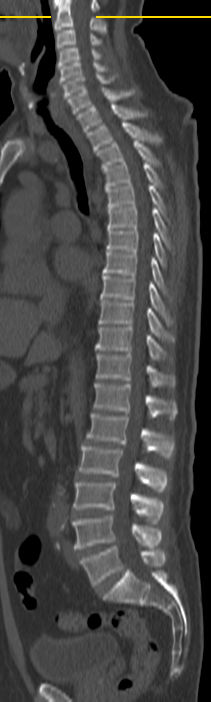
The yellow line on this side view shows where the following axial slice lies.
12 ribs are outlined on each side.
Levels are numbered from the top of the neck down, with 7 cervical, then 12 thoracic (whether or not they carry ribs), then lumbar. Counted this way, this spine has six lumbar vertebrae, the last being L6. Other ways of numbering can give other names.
The line crosses the C2 vertebral body.
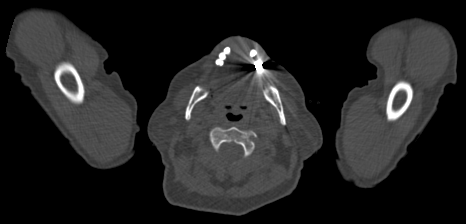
Transverse CT slice, bone window.
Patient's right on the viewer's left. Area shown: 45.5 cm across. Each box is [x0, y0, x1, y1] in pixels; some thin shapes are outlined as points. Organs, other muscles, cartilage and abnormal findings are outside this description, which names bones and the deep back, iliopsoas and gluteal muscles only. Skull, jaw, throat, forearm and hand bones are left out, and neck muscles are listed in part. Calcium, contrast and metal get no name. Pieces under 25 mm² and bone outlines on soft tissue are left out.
Anatomy:
- C2 vertebra: [211, 127, 256, 156]
- Left humerus: [386, 80, 412, 122]
- Right humerus: [54, 61, 84, 105]